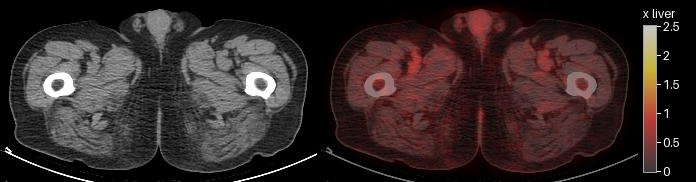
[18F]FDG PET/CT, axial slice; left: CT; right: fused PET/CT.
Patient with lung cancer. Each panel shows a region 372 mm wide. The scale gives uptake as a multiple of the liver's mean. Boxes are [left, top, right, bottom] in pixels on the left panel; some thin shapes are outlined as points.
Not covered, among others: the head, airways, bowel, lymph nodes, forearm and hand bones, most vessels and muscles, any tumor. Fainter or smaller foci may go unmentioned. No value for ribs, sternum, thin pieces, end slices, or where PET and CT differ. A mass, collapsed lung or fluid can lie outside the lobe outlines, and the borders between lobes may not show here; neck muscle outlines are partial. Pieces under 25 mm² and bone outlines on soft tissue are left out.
Level of the upper thighs, below the pelvic bones.
[{"structure": "left gluteus maximus", "location": "[204, 109, 264, 157]", "uptake": "mean uptake 0.2 times the liver's"}, {"structure": "right gluteus maximus", "location": "[48, 110, 110, 154]", "uptake": "mean uptake 0.3 times the liver's"}, {"structure": "left femur", "location": "[245, 72, 275, 98]", "uptake": "mean uptake 0.3 times the liver's"}, {"structure": "right femur", "location": "[44, 72, 74, 97]", "uptake": "mean uptake 0.4 times the liver's"}]